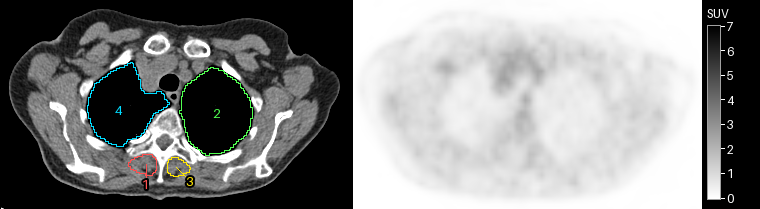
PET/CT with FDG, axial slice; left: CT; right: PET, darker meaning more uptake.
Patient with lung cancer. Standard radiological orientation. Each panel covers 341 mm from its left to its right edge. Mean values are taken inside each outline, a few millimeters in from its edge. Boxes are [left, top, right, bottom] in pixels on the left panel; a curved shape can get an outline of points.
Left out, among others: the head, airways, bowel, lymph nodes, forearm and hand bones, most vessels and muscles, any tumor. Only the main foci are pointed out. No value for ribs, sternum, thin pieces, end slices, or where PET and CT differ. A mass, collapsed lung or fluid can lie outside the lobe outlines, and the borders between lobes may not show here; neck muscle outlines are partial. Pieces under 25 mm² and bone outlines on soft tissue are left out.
Chest.
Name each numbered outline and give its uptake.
1: right deep back muscles, SUVmean 1.0
2: left upper lobe, SUVmean 0.6
3: left deep back muscles, SUVmean 1.3
4: right upper lobe, SUVmean 0.6
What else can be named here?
Left clavicle: [185, 40, 209, 57]; SUVmean 1.2
Right clavicle: [144, 35, 168, 54]; SUVmean 1.4
Left scapula: outline 287,110 291,114 279,123 266,154 265,161 270,172 257,176 254,167 248,165 240,171 233,170 225,178 229,167 245,164 250,160 248,158 261,153 272,136 275,116
Right scapula: outline 57,101 66,109 65,126 70,143 83,163 103,169 101,179 93,171 75,172 68,168 67,165 73,161 73,154 63,134 64,122 50,107 51,102
Vertebrae (parts of two levels): [151, 108, 181, 136] and outline 153,134 158,134 155,143 161,151 166,150 174,139 178,140 192,156 193,163 174,153 161,168 163,179 157,181 161,173 157,157 152,152 135,156 130,153; SUVmean 1.6
Right ribs: [110, 51, 130, 69] and [80, 82, 92, 95] and [80, 110, 86, 123] and [128, 130, 149, 150] and [87, 136, 104, 149]
Left ribs: [222, 62, 240, 79] and [251, 97, 261, 110] and [250, 128, 255, 138] and outline 181,137 205,157 221,156 234,150 240,150 240,153 224,163 204,158 197,159 183,147